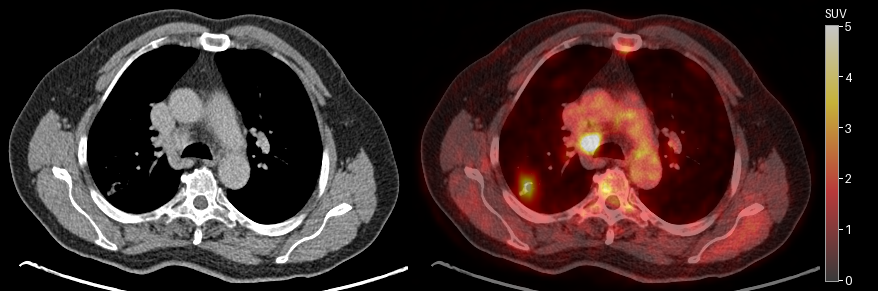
18F-FDG PET/CT, transverse slice; left: CT; right: fused PET/CT.
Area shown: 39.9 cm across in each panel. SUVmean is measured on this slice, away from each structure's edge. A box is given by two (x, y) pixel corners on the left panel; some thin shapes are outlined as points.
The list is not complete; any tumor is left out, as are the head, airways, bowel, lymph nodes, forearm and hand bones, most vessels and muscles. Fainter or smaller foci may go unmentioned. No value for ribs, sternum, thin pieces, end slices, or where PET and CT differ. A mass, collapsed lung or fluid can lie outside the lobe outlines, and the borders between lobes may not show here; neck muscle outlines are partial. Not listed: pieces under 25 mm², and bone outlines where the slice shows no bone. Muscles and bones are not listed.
The slice passes through the chest.
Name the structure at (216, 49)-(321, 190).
Left upper lobe, SUVmean 0.6.
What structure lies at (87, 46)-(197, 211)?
Right upper lobe, SUVmean 0.7.
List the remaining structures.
Pulmonary artery: (207, 94)-(241, 147); SUVmean 2.4
Aorta: (170, 89)-(203, 122) and (218, 154)-(250, 188); SUVmean 2.1
Left lower lobe: (228, 186)-(310, 224); SUVmean 0.7
Focal uptake in the chest, right of the midline, at (168, 134)-(187, 151): peak above SUV 5, the top of the scale. There is a focus of increased uptake in the right lung field (peak SUV 4.6 in this picture), at (112, 181)-(118, 192).